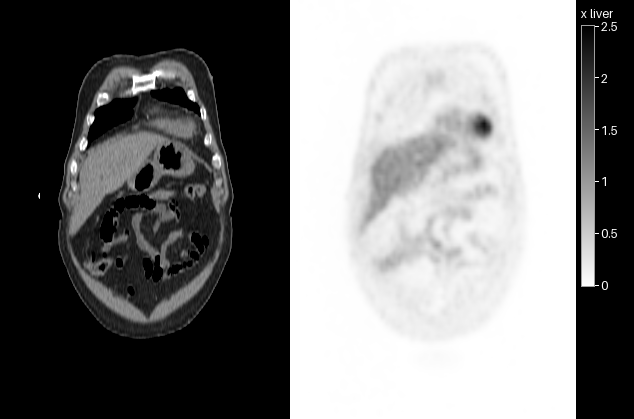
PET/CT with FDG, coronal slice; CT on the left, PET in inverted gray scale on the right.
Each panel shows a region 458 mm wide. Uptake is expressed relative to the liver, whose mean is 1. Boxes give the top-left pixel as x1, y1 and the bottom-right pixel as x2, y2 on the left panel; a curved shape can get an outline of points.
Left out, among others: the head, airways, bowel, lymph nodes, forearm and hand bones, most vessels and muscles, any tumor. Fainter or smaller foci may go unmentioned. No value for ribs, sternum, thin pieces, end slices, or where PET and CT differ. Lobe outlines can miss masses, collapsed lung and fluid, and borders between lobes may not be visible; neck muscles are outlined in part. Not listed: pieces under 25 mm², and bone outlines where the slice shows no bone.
The plane lies in the front part of the trunk.
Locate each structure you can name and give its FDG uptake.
| Structure | Location | Uptake |
|---|---|---|
| liver | outline 142,131 145,131 146,134 160,134 160,137 166,138 166,140 153,147 144,162 141,163 140,168 131,177 127,177 121,187 112,190 111,193 105,193 91,215 87,216 83,224 74,231 74,234 69,234 70,222 80,199 80,169 88,153 96,150 99,144 105,144 106,141 110,141 111,138 127,138 128,134 141,134 | here 0.9 times the whole liver's mean |
| right middle lobe | x1=88 y1=97 x2=135 y2=143 | mean uptake 0.2 times the liver's |
| left upper lobe | outline 163,88 170,88 171,91 174,88 182,88 187,99 191,100 192,103 196,103 200,112 195,112 194,108 182,105 181,102 161,99 160,96 154,96 151,93 151,91 162,91 | - |
| stomach | x1=127 y1=141 x2=194 y2=193 | mean uptake 0.5 times the liver's |
| right ventricle | x1=153 y1=113 x2=190 y2=137 | mean uptake 1.0 times the liver's |
| sternum | x1=133 y1=72 x2=154 y2=93 | - |
| left ribs | x1=191 y1=91 x2=194 y2=99 and x1=200 y1=109 x2=205 y2=118 and x1=208 y1=134 x2=210 y2=143 | - |